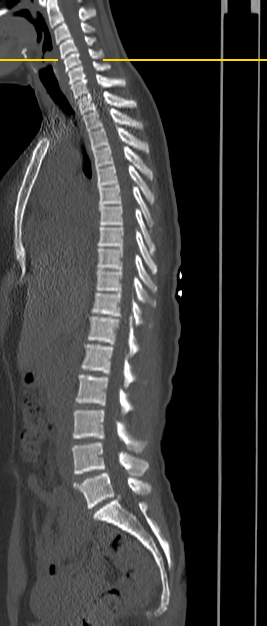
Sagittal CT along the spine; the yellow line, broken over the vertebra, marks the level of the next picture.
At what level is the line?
The line runs through the body of C5.
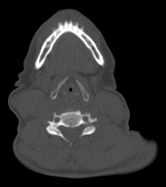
Transverse CT slice, bone window.
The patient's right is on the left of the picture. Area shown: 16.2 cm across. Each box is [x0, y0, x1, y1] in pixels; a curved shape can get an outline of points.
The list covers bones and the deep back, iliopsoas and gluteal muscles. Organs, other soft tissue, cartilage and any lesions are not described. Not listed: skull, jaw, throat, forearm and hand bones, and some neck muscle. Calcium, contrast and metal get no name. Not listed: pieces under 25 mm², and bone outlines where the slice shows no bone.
C5 vertebra at [47, 111, 97, 137] and [82, 128, 94, 134]. The left deep back muscles (part) are at [79, 144, 92, 156].